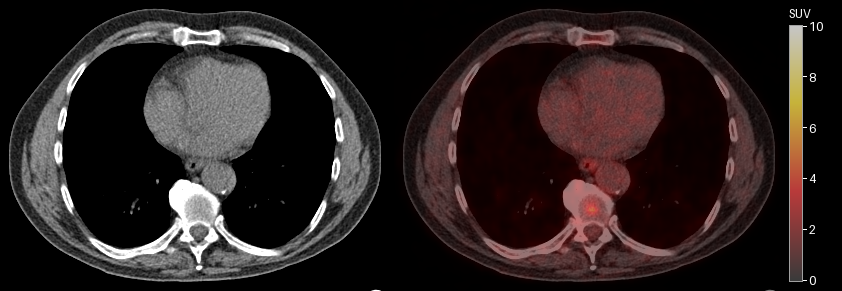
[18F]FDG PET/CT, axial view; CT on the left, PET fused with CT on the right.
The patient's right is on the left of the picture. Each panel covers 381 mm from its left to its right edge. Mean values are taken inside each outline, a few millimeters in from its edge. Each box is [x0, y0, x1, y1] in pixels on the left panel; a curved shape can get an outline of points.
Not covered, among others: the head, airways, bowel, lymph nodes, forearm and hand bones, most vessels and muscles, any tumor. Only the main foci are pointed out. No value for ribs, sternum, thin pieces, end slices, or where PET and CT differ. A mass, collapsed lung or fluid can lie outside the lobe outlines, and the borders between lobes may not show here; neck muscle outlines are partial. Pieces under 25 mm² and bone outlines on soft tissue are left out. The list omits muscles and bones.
Chest.
On this slice:
Left lower lobe: [224, 127, 335, 247]; SUVmean 0.5
Right lower lobe: [64, 120, 184, 247]; SUVmean 0.6
Right middle lobe: [67, 43, 180, 133]; SUVmean 0.4
Left upper lobe: [225, 45, 334, 144]; SUVmean 0.4
Myocardium: outline 248,62 260,65 271,79 274,104 271,118 260,135 252,143 236,146 235,142 258,123 264,110 265,91 261,77 254,70 245,70 220,103 204,107 202,104 233,68; SUVmean 1.1
Left atrium: [184, 125, 234, 156]; SUVmean 1.3
Right atrium: [141, 82, 187, 146]; SUVmean 1.3
Left ventricle: [199, 71, 264, 141]; SUVmean 1.4
Right ventricle: [171, 57, 238, 107]; SUVmean 1.2
Aorta: [202, 162, 237, 193]; SUVmean 1.5